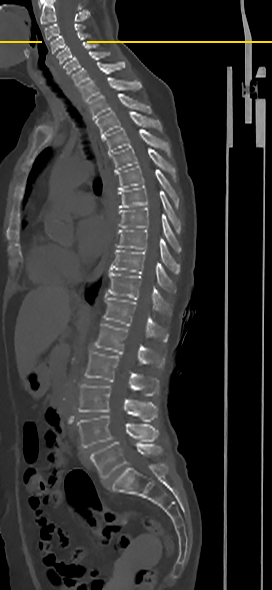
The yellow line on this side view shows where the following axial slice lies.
The line runs through the body of C4.
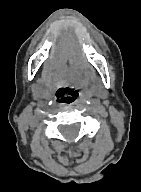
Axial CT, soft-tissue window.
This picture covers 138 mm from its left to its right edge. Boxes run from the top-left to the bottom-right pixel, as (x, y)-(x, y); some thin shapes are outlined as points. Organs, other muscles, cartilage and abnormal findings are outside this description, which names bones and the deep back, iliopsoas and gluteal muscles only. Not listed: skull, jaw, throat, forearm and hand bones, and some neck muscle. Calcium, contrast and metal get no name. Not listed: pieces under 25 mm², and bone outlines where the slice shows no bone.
C4 vertebra at (43, 109)-(99, 139).